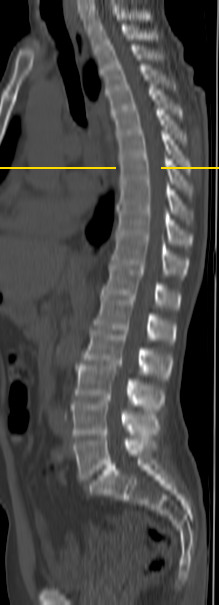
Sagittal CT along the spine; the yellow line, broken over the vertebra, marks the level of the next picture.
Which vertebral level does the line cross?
The line runs through the body of T8.
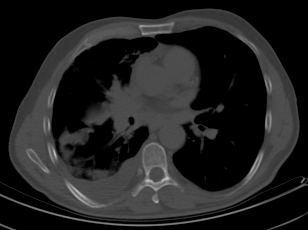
CT, axial slice, bone window.
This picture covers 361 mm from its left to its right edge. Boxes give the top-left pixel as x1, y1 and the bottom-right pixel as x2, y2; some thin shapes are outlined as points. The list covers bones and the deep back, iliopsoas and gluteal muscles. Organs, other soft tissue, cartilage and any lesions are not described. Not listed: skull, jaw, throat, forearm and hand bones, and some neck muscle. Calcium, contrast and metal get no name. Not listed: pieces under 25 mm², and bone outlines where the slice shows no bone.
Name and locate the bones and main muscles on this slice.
[{"structure": "part of T7", "location": "x1=153 y1=194 x2=158 y2=202"}, {"structure": "T8", "location": "outline 150,143 156,143 163,148 167,174 180,188 166,184 155,190 147,185 132,195 132,190 146,176 142,151"}, {"structure": "left rib 5", "location": "x1=239 y1=37 x2=257 y2=53"}, {"structure": "left rib 6", "location": "x1=265 y1=76 x2=271 y2=93"}, {"structure": "left rib 7", "location": "x1=265 y1=112 x2=271 y2=132"}, {"structure": "left rib 8", "location": "x1=242 y1=152 x2=262 y2=185"}, {"structure": "right rib 4", "location": "x1=72 y1=40 x2=89 y2=58"}, {"structure": "right rib 5", "location": "x1=48 y1=89 x2=54 y2=106"}, {"structure": "right rib 6", "location": "x1=44 y1=118 x2=49 y2=134"}, {"structure": "right rib 7", "location": "x1=48 y1=144 x2=56 y2=164"}, {"structure": "right rib 8", "location": "outline 66,181 86,198 93,202 104,204 105,206 92,207 82,202 68,188"}, {"structure": "sternum", "location": "x1=138 y1=22 x2=172 y2=34"}, {"structure": "right scapula", "location": "x1=26 y1=149 x2=49 y2=172"}, {"structure": "left paraspinal muscles", "location": "x1=160 y1=188 x2=194 y2=205"}, {"structure": "right paraspinal muscles", "location": "x1=126 y1=189 x2=151 y2=208"}]